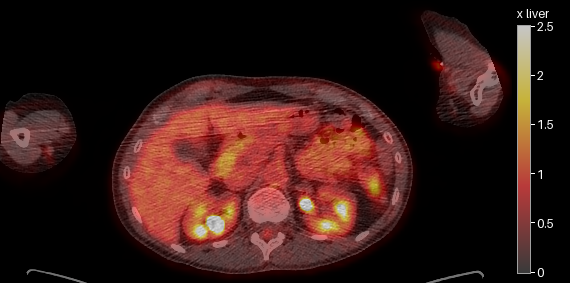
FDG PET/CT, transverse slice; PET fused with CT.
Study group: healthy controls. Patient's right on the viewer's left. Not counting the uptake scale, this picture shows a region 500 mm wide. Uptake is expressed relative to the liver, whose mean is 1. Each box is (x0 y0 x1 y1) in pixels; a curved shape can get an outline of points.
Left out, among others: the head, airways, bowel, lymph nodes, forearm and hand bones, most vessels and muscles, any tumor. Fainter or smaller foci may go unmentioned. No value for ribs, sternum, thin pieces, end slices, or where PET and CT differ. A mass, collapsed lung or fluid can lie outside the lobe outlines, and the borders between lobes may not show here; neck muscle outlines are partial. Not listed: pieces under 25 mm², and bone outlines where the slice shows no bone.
Abdominal level.
Structures:
Gallbladder: (173 135 208 159); mean uptake 0.5 times the liver's
Left kidney: (302 186 357 234); mean uptake 1.4 times the liver's
Right kidney: (183 192 240 239); mean uptake 1.5 times the liver's
Liver: outline 212,98 230,103 271,100 300,105 247,125 235,136 213,133 209,119 208,133 203,136 181,134 172,141 175,150 195,158 211,180 208,188 183,210 178,220 180,236 177,242 167,242 156,236 135,205 130,191 132,166 144,138 173,108 186,101; mean uptake on this slice 1.0 times the whole liver's mean
Pancreas: (233 134 287 163) and (308 169 335 182); mean uptake 0.9 times the liver's
Spleen: (378 151 392 182)
Stomach: (236 106 320 142); mean uptake 0.8 times the liver's
Aorta: (262 161 287 185); mean uptake 0.9 times the liver's
Inferior vena cava: (224 166 255 189); mean uptake 0.9 times the liver's
Left deep back muscles: (274 239 337 263); mean uptake 0.3 times the liver's
Right deep back muscles: (203 242 260 263); mean uptake 0.2 times the liver's
Left humerus: (470 63 498 105); mean uptake 0.3 times the liver's
Right humerus: (10 128 29 147); mean uptake 0.3 times the liver's
Vertebrae (parts of two levels): (248 187 288 221) and (252 238 282 260); mean uptake 0.7 times the liver's
Right ribs: (134 139 140 152) and (124 167 130 178) and (132 207 140 221) and (214 241 227 246) and (172 244 183 252)
Left ribs: (385 133 391 141) and (395 153 400 161) and (392 188 397 204) and (355 232 368 240) and (312 235 325 238)
On PET there is increased uptake at (300 199 312 210), (322 222 331 229) and (336 203 345 217), in or next to the left kidney (brightest of these: peak above 2.5 times the liver's mean, the top of the scale). Increased uptake in or close to the right kidney lies at (195 225 205 236) and (206 216 223 233); highest among them: peak above 2.5 times the liver's mean, the top of the scale.